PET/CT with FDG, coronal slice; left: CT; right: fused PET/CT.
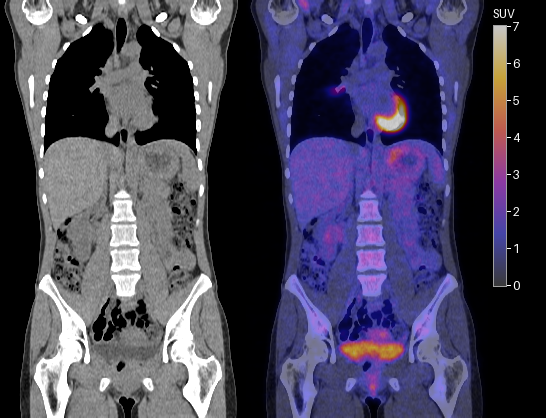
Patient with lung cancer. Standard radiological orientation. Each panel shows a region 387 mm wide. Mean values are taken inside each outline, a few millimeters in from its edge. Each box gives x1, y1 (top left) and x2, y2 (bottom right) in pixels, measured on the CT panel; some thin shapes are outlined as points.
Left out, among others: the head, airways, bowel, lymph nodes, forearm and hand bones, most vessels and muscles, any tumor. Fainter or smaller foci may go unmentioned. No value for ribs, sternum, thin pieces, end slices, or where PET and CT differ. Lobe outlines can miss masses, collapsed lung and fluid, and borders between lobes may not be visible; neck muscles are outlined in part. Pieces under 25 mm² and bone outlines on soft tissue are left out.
The plane lies in the middle of the trunk.
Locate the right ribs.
At x1=83 y1=28 x2=90 y2=36 and x1=63 y1=43 x2=69 y2=50 and x1=52 y1=60 x2=55 y2=66 and x1=45 y1=75 x2=49 y2=83 and x1=43 y1=92 x2=46 y2=100 and x1=42 y1=107 x2=44 y2=117 and x1=40 y1=124 x2=43 y2=136 and x1=40 y1=144 x2=42 y2=156 and x1=38 y1=169 x2=42 y2=177 and x1=42 y1=193 x2=45 y2=201.
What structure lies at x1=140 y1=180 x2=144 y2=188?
Left adrenal gland.
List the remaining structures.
Inferior vena cava: x1=104 y1=118 x2=118 y2=138 and x1=108 y1=144 x2=117 y2=151
Left ventricle: x1=137 y1=111 x2=145 y2=121
Left upper lobe: x1=136 y1=26 x2=193 y2=108; SUVmean 0.5, well below the liver
Left humerus: x1=191 y1=0 x2=220 y2=23; SUVmean 0.4
Left ribs: x1=152 y1=28 x2=158 y2=36 and x1=173 y1=43 x2=178 y2=51 and x1=188 y1=62 x2=191 y2=68 and x1=193 y1=77 x2=196 y2=85 and x1=194 y1=92 x2=198 y2=100 and x1=196 y1=105 x2=198 y2=113 and x1=196 y1=120 x2=199 y2=130 and x1=196 y1=141 x2=198 y2=149 and x1=197 y1=159 x2=201 y2=170 and x1=199 y1=186 x2=202 y2=194
Left atrium: x1=109 y1=84 x2=143 y2=117; SUVmean 1.4, below the liver
Left femur: x1=170 y1=339 x2=220 y2=417; SUVmean 0.7
Myocardium: x1=132 y1=99 x2=155 y2=130; peak above SUV 7, the top of the scale
Liver: x1=44 y1=137 x2=117 y2=228 and x1=161 y1=141 x2=178 y2=145; SUVmean 1.8
Right middle lobe: x1=48 y1=84 x2=100 y2=106; SUVmean 0.6, well below the liver
Aorta: x1=125 y1=137 x2=138 y2=185 and x1=123 y1=45 x2=140 y2=55; SUVmean 1.5, below the liver
Spleen: x1=170 y1=144 x2=198 y2=190; SUVmean 1.7, similar to the liver
Right gluteus medius: x1=29 y1=292 x2=49 y2=361; SUVmean 0.7
Right iliac artery: x1=103 y1=292 x2=107 y2=301
Urinary bladder: x1=95 y1=341 x2=156 y2=359; peak SUV 6.0 in this picture
Pancreas: x1=145 y1=180 x2=168 y2=194; SUVmean 2.0, similar to the liver
Left lower lobe: x1=134 y1=103 x2=196 y2=153; SUVmean 0.6, well below the liver
Right ilium and acetabulum: outline 45,274 48,274 59,295 68,306 74,309 74,312 84,324 86,346 88,347 88,361 86,363 84,361 85,352 81,346 80,350 74,342 60,342 62,319 59,307 46,291 38,288; SUVmean 1.5
Left scapula: x1=208 y1=82 x2=210 y2=98
Right adrenal gland: x1=103 y1=182 x2=107 y2=192
Right atrium: x1=109 y1=116 x2=114 y2=121
Left gluteus medius: x1=199 y1=291 x2=219 y2=351; SUVmean 0.6
Pulmonary artery: x1=94 y1=64 x2=142 y2=85; SUVmean 1.1, below the liver
Right clavicle: x1=76 y1=15 x2=85 y2=23
Right femur: x1=34 y1=339 x2=81 y2=417; SUVmean 0.7
Right upper lobe: x1=49 y1=24 x2=112 y2=85; SUVmean 0.4, well below the liver
Right kidney: x1=71 y1=214 x2=86 y2=233
Left iliopsoas: outline 137,210 140,210 145,219 149,243 154,249 163,270 166,293 169,296 172,292 195,279 192,290 184,301 171,316 163,320 155,316 143,288 140,260 141,242 137,233 139,224; SUVmean 0.8
Right scapula: x1=28 y1=75 x2=33 y2=106
Right inferior pubic (ischiopubic) ramus: x1=100 y1=379 x2=108 y2=391
Left inferior pubic (ischiopubic) ramus: x1=142 y1=377 x2=151 y2=389
Right iliopsoas: outline 101,223 105,223 108,232 107,250 109,263 107,282 102,289 98,305 92,316 89,320 84,321 60,295 56,283 66,291 79,292 81,290 83,272 94,250 96,232; SUVmean 0.9
Left clavicle: x1=156 y1=13 x2=165 y2=21
Left ilium and acetabulum: outline 200,274 208,277 210,288 196,296 189,311 188,329 192,336 191,342 177,342 173,346 169,344 166,347 166,357 168,359 164,363 163,347 167,322 193,290; SUVmean 1.5
Left iliac vein: x1=136 y1=279 x2=145 y2=295 and x1=148 y1=302 x2=154 y2=318
Left gluteus minimus: x1=190 y1=300 x2=207 y2=353; SUVmean 0.6
Vertebrae (parts of six levels): x1=119 y1=0 x2=123 y2=3 and x1=115 y1=191 x2=128 y2=196 and x1=111 y1=201 x2=135 y2=220 and x1=110 y1=225 x2=137 y2=245 and x1=111 y1=249 x2=139 y2=271 and x1=112 y1=274 x2=139 y2=295; SUVmean 2.2
Right gluteus minimus: x1=42 y1=298 x2=61 y2=357; SUVmean 0.7
Right lower lobe: x1=43 y1=94 x2=107 y2=151 and x1=112 y1=133 x2=118 y2=143; SUVmean 0.4, well below the liver
Right humerus: x1=22 y1=0 x2=51 y2=23; SUVmean 0.4
Stomach: x1=137 y1=142 x2=178 y2=179; SUVmean 2.3, above the liver
Right iliac vein: x1=104 y1=279 x2=112 y2=291 and x1=97 y1=300 x2=102 y2=314
A focus of increased uptake lies at the level of the lower neck, 10 cm right of the midline, at x1=53 y1=0 x2=60 y2=8; peak SUV 3.3 in this picture. Focal uptake in the right lung field, in or next to the right middle lobe, at x1=87 y1=88 x2=96 y2=93: peak SUV 2.8 in this picture.